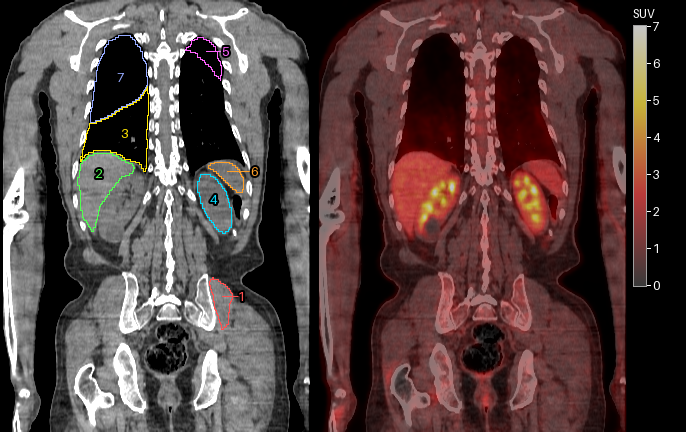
[18F]FDG PET/CT, coronal slice; CT on the left, PET fused with CT on the right.
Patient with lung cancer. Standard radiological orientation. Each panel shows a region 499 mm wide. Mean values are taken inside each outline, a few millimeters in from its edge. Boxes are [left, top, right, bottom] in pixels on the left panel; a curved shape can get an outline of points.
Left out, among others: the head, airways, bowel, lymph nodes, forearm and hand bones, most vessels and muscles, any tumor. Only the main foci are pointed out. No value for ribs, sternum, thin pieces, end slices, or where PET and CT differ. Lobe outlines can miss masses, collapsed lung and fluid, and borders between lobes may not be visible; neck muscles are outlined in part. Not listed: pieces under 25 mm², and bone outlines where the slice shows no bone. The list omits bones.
The plane lies in the back part of the trunk.
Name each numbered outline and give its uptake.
1: left gluteus medius, mean SUV 0.7
2: liver, mean SUV 2.6
3: lower lobe of the right lung, mean SUV 1.1
4: left kidney, mean SUV 3.9
5: upper lobe of the left lung, mean SUV 0.7
6: spleen, mean SUV 2.2
7: upper lobe of the right lung, mean SUV 0.3
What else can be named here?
Right kidney: [99, 174, 142, 241]; mean SUV 3.1
Lower lobe of the left lung: [179, 51, 242, 173]; mean SUV 1.0
Left paraspinal muscles: [173, 195, 206, 291] and [165, 9, 184, 46]; mean SUV 0.8
Right paraspinal muscles: [133, 197, 165, 289] and [141, 11, 159, 48]; mean SUV 0.9
Left gluteus maximus: [229, 304, 271, 431]; mean SUV 0.8
Right gluteus maximus: [66, 318, 93, 368]; mean SUV 0.8
Right gluteus medius: [90, 274, 123, 329]; mean SUV 0.8
On PET there is increased uptake at [202, 190, 210, 201], [208, 176, 221, 196] and [208, 198, 222, 210], in or next to the left kidney (brightest of these: peak above the display maximum of SUV 7). Increased uptake in or close to the right kidney lies at [104, 200, 117, 222], [114, 181, 129, 204] and [132, 181, 138, 194]; highest among them: peak above the display maximum of SUV 7.